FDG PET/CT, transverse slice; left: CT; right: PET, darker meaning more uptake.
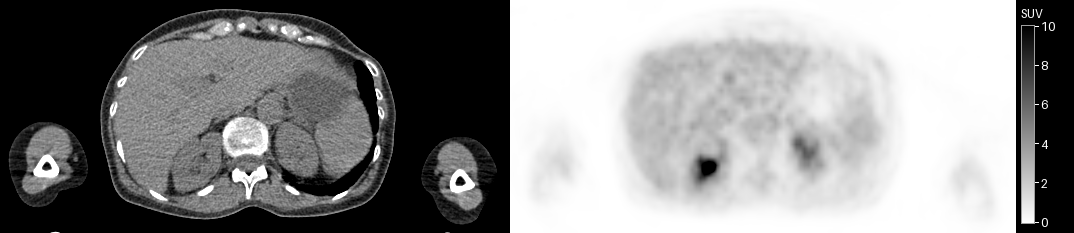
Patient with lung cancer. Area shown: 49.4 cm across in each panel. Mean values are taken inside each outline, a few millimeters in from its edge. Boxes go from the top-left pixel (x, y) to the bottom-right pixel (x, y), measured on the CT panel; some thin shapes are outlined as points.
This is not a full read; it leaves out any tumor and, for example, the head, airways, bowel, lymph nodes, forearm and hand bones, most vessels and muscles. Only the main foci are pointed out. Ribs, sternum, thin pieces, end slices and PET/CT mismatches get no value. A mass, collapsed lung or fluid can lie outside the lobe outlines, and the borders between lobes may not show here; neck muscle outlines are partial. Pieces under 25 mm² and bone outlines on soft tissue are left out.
Level of the lung bases and upper abdomen.
On this slice:
- Right adrenal gland: (214, 117) to (224, 123)
- Left kidney: (275, 123) to (314, 176); SUVmean about 4.4
- Right kidney: (172, 137) to (220, 191); SUVmean about 5.5
- Liver: (115, 35) to (320, 191); SUVmean about 2.5
- Left lower lobe: outline (368, 157) (359, 176) (344, 190) (337, 193) (312, 193) (306, 188) (320, 189) (333, 185) (347, 177) and (360, 81) to (377, 125)
- Left upper lobe: (357, 63) to (371, 82)
- Spleen: (315, 108) to (370, 174); SUVmean about 2.5
- Stomach: (278, 68) to (359, 127); SUVmean about 1.2
- Aorta: (257, 97) to (284, 125); SUVmean about 2.2
- Inferior vena cava: (214, 101) to (244, 117); SUVmean about 2.4
- Portal and splenic vein: (192, 80) to (208, 93)
- Left deep back muscles: (255, 181) to (305, 207); SUVmean about 1.0
- Right deep back muscles: (194, 181) to (244, 208); SUVmean about 1.2
- Left humerus: (450, 169) to (473, 192); SUVmean about 0.9
- Right humerus: (34, 154) to (58, 177); SUVmean about 1.3
- Vertebrae (parts of two levels): (223, 117) to (267, 156) and (258, 165) to (266, 177) and (234, 171) to (264, 197); SUVmean about 2.2
- Right ribs: (134, 46) to (147, 59) and (118, 77) to (127, 85) and (111, 101) to (116, 114) and (117, 140) to (123, 160) and (198, 186) to (211, 194) and (149, 191) to (165, 199)
- Left ribs: (366, 61) to (377, 74) and (375, 89) to (382, 99) and (378, 108) to (384, 117) and (374, 144) to (379, 160) and (286, 186) to (299, 194) and (334, 191) to (347, 199)
On PET there is increased uptake at (282, 134) to (308, 167), in or next to the left kidney (peak SUV 6.5 in this picture). On PET there is increased uptake at (181, 153) to (213, 186), in or next to the right kidney (peak over SUV 10, where the scale ends).